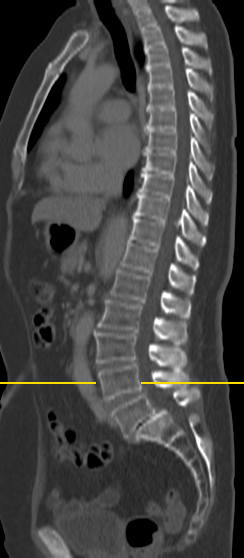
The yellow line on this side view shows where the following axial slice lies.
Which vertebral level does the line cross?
The slice is at L4.
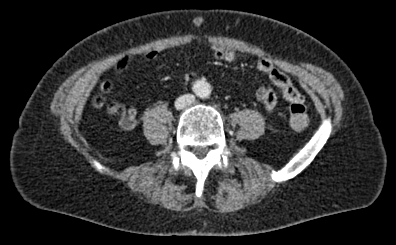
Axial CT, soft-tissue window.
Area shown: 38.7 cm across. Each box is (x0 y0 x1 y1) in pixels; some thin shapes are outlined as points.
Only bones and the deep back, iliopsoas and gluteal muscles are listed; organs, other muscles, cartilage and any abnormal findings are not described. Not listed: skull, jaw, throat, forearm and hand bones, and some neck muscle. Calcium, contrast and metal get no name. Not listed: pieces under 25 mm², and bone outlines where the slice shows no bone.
Labeled structures:
L4 vertebra: (177 105 227 195)
Part of L5: (173 157 178 166) and (223 156 227 164)
Left ilium: outline 328,117 332,129 315,156 290,178 273,179 273,171 281,170
Right ilium: (93 159 107 170)
Left deep back muscles: (208 163 269 210)
Right deep back muscles: (131 165 192 209)
Left psoas: (233 110 262 139)
Right psoas: (145 105 172 144)